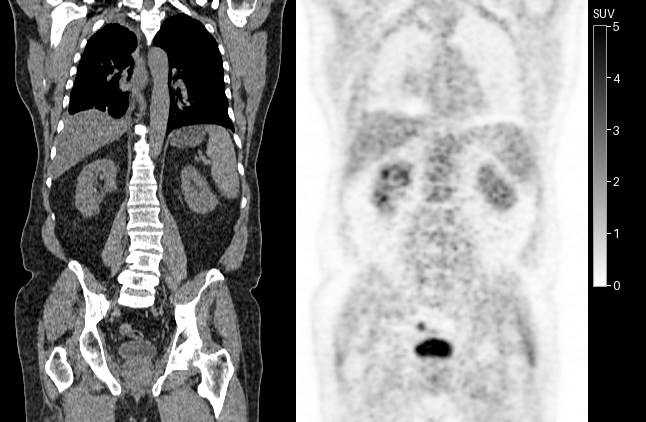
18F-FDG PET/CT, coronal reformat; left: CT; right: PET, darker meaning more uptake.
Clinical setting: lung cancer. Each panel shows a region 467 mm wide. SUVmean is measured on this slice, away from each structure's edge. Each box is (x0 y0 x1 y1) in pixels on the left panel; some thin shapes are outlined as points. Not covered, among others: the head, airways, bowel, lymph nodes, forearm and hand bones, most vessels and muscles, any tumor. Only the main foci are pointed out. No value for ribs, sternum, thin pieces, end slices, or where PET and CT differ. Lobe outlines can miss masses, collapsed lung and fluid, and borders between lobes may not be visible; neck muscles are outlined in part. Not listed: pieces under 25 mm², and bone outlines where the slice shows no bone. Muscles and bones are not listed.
The plane lies in the back part of the trunk.
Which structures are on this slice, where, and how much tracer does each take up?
| Structure | Location | Uptake |
|---|---|---|
| urinary bladder | (119 341 155 357) | peak above SUV 5, the top of the scale |
| left kidney | (181 165 217 213) | SUVmean 2.1 |
| right kidney | (75 158 116 217) | SUVmean 2.3 |
| liver | (51 109 126 177) | SUVmean 1.7 |
| left lower lobe | (167 56 232 132) | SUVmean 0.5 |
| right lower lobe | (68 75 127 117) | SUVmean 0.5 |
| left upper lobe | (153 13 221 67) | SUVmean 0.3 |
| right upper lobe | (77 24 135 82) | SUVmean 0.4 |
| spleen | (203 126 238 198) | SUVmean 1.4 |
| stomach | (170 126 204 145) | SUVmean 1.1 |
| aorta | (148 47 169 157) | SUVmean 1.3 |
| portal and splenic vein | (199 156 210 164) | - |
Increased uptake in or close to the right kidney lies at (86 197 88 200); peak SUV 4.3 in this picture.